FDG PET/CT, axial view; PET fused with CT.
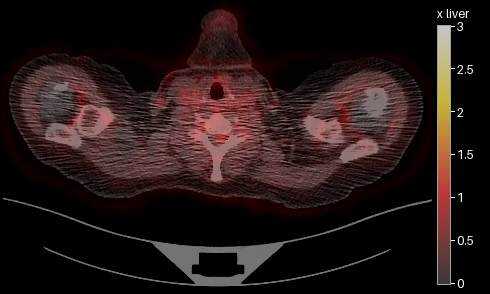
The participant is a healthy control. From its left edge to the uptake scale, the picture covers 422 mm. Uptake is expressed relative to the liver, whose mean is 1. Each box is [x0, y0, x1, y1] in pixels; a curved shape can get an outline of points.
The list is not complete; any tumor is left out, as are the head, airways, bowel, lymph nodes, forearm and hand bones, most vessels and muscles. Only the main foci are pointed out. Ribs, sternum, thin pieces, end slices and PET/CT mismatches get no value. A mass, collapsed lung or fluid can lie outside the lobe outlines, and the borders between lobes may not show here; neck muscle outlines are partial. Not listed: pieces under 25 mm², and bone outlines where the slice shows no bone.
Lower neck.
| Structure | Location | Uptake |
|---|---|---|
| left deep back muscles (part) | [223, 147, 250, 174] | mean uptake 0.3 times the liver's |
| right deep back muscles (part) | [177, 142, 209, 169] | mean uptake 0.3 times the liver's |
| left clavicle | [303, 116, 344, 143] | mean uptake 0.4 times the liver's |
| right clavicle | [77, 106, 116, 134] | mean uptake 0.4 times the liver's |
| left humerus | [360, 87, 390, 121] | mean uptake 0.1 times the liver's |
| right humerus | [45, 82, 66, 106] | - |
| left scapula | [340, 138, 375, 162] and [358, 112, 373, 125] | mean uptake 0.3 times the liver's |
| right scapula | [48, 100, 81, 147] | mean uptake 0.3 times the liver's |
| cervical vertebrae (parts of two levels) | [194, 113, 230, 132] and [234, 116, 238, 123] and outline 196,128 207,136 214,147 224,144 231,135 249,135 225,150 219,161 219,180 211,178 214,161 206,141 190,135 191,130 | - |